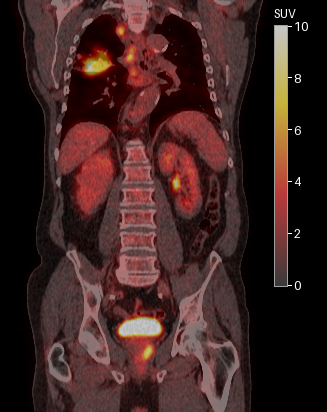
18F-FDG PET/CT, coronal view; fused image.
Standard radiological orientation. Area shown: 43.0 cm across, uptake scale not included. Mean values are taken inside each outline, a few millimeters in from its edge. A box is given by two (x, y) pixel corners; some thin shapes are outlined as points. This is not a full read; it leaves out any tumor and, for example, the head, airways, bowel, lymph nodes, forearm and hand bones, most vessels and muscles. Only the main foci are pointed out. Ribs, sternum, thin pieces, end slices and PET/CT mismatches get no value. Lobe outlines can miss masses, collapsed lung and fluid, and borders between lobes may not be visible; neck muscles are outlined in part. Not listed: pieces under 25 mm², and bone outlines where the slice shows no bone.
The plane lies in the back part of the trunk.
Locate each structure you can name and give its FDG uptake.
On this slice:
- Bladder: (119, 318)-(159, 336); peak above the display maximum of SUV 10
- Left kidney: (158, 144)-(201, 218); mean SUV 2.7, similar to the liver
- Right kidney: (76, 150)-(112, 212); mean SUV 3.0, above the liver
- Liver: (59, 122)-(108, 173); mean SUV 2.4
- Lower lobe of the left lung: (149, 69)-(217, 136) and (162, 86)-(168, 89) and (168, 81)-(172, 83); mean SUV 0.8, well below the liver
- Lower lobe of the right lung: (61, 66)-(130, 138); mean SUV 0.9, well below the liver
- Upper lobe of the left lung: (156, 15)-(205, 76); mean SUV 0.6, well below the liver
- Upper lobe of the right lung: (77, 15)-(122, 65) and (78, 60)-(81, 65); mean SUV 0.7, well below the liver
- Spleen: (169, 110)-(226, 171); mean SUV 2.2, similar to the liver
- Aorta: (131, 88)-(159, 124) and (146, 34)-(166, 50); mean SUV 1.9, below the liver
- Left iliac vein: (159, 279)-(169, 297)
- Pulmonary artery: (159, 60)-(175, 76)
- Left gluteus medius: (211, 264)-(238, 336); mean SUV 0.6
- Right gluteus medius: (42, 257)-(75, 344); mean SUV 0.6
- Left gluteus minimus: (202, 287)-(222, 338); mean SUV 0.7
- Right gluteus minimus: (70, 296)-(81, 338)
- Left iliopsoas muscle: outline (157, 184) (161, 187) (173, 226) (177, 232) (180, 247) (178, 274) (183, 275) (192, 264) (197, 266) (202, 266) (206, 262) (208, 264) (208, 272) (204, 278) (194, 291) (183, 299) (176, 297) (170, 273) (160, 261) (159, 225) (156, 220) (158, 202) (154, 198); mean SUV 0.8
- Right psoas muscle: (99, 176)-(120, 256); mean SUV 0.8
- Right iliacus muscle: (80, 255)-(98, 282)
- Left iliac bone and acetabulum: outline (211, 251) (217, 253) (220, 261) (211, 273) (202, 296) (201, 310) (202, 317) (206, 322) (205, 329) (188, 330) (180, 340) (181, 337) (179, 336) (177, 342) (179, 345) (180, 343) (186, 353) (172, 355) (174, 333) (178, 327) (180, 315) (179, 305) (184, 298) (187, 298) (204, 282) (209, 272); mean SUV 1.1
- Left ischiopubic ramus and ischium: (156, 369)-(165, 381)
- Right iliac bone and acetabulum: outline (68, 249) (74, 249) (79, 260) (81, 276) (84, 280) (89, 285) (97, 287) (98, 297) (100, 298) (97, 319) (107, 345) (109, 358) (107, 364) (94, 359) (88, 353) (88, 346) (80, 342) (78, 338) (82, 316) (84, 315) (84, 296) (70, 258) (66, 256); mean SUV 1.1
- Right ischiopubic ramus and ischium: (113, 371)-(123, 383)
- Sacrum: (117, 272)-(155, 286); mean SUV 1.8
- Left femur: (180, 326)-(238, 411); mean SUV 0.7
- Right femur: (47, 343)-(70, 383) and (79, 339)-(84, 347); mean SUV 0.4
- Left humerus: (213, 0)-(233, 5)
- Left scapula: (226, 66)-(228, 83)
- Right scapula: outline (52, 0) (81, 0) (78, 5) (72, 6) (67, 11) (58, 26) (55, 59) (52, 67) (53, 78) (57, 84) (56, 87) (51, 74) (57, 31) (56, 7) (51, 5); mean SUV 1.1
- Vertebrae (parts of 11 levels): (123, 0)-(145, 1) and (124, 2)-(147, 14) and (127, 15)-(145, 27) and (131, 28)-(141, 31) and (129, 140)-(139, 143) and (124, 146)-(147, 162) and (122, 167)-(152, 183) and (119, 187)-(153, 205) and (119, 210)-(155, 227) and (119, 232)-(155, 250) and (117, 255)-(157, 272); mean SUV 1.9
- Right ribs: (102, 2)-(119, 8) and (83, 21)-(90, 27) and (74, 36)-(77, 42) and (70, 47)-(74, 53) and (66, 58)-(70, 65) and (64, 71)-(69, 80) and (64, 86)-(68, 95) and (62, 103)-(65, 111) and (56, 124)-(60, 134) and (54, 148)-(58, 158) and (57, 178)-(59, 184)
- Left ribs: (170, 9)-(180, 16) and (192, 22)-(200, 29) and (201, 39)-(205, 48) and (204, 54)-(208, 61) and (207, 66)-(211, 74) and (208, 79)-(212, 87) and (210, 92)-(214, 100) and (215, 109)-(220, 117) and (223, 131)-(227, 139) and (228, 157)-(231, 166)
Increased uptake in or close to the left kidney lies at (164, 154)-(170, 162), (171, 174)-(180, 190) and (188, 169)-(192, 173); highest among them: SUV up to 9.6 here. Increased uptake in or close to the right kidney lies at (98, 159)-(105, 162); SUV up to 4.2 here.
There is a focus of increased uptake in the right lung field, in or next to the lower lobe of the right lung (peak above the display maximum of SUV 10), at (82, 49)-(111, 76). There is a focus of increased uptake in the chest, near the midline (SUV up to 7.9 here), at (125, 45)-(136, 63). There is a focus of increased uptake in the chest, right of the midline, next to the upper lobe of the right lung (SUV up to 6.8 here), at (117, 24)-(124, 35). There is a focus of increased uptake in the chest, near the midline, next to the lower lobe of the right lung (SUV up to 5.2 here), at (129, 67)-(138, 76). There is a focus of increased uptake in the chest, near the midline (SUV up to 3.9 here), at (134, 79)-(141, 83).
There is increased uptake outside the named organs at (141, 345)-(152, 360) (SUV up to 9.0 here).